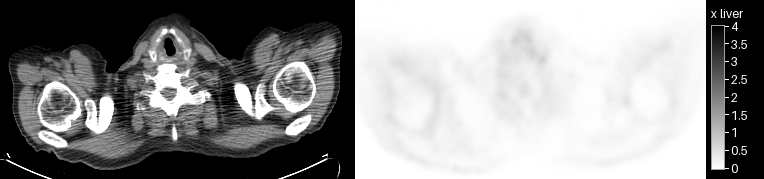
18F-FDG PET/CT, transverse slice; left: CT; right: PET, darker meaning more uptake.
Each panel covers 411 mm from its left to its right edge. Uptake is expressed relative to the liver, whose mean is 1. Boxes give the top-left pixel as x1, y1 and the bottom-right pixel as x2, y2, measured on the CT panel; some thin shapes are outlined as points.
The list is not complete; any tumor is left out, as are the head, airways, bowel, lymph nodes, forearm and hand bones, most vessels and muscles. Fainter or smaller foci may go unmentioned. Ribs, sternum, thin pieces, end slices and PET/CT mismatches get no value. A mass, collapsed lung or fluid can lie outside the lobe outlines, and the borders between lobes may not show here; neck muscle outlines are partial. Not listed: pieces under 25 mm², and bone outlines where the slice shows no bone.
Level of the lower cervical spine.
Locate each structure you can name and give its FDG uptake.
Left deep back muscles (part), x1=179 y1=106 x2=200 y2=132, mean uptake 0.2 times the liver's. The right deep back muscles (part) are at x1=145 y1=109 x2=166 y2=131, mean uptake 0.3 times the liver's. Left clavicle at x1=236 y1=85 x2=254 y2=116. Right clavicle x1=93 y1=98 x2=112 y2=134: mean uptake 0.1 times the liver's. Left humerus, x1=273 y1=61 x2=315 y2=111, mean uptake 0.1 times the liver's. The right humerus is at x1=38 y1=81 x2=80 y2=131, mean uptake 0.1 times the liver's. Left scapula, x1=254 y1=89 x2=280 y2=119 and x1=287 y1=115 x2=310 y2=134, mean uptake 0.1 times the liver's. Right scapula x1=39 y1=130 x2=66 y2=147 and x1=85 y1=101 x2=97 y2=131: mean uptake 0.2 times the liver's. Vertebrae (parts of three levels), x1=145 y1=65 x2=188 y2=85 and outline 178,80 184,87 193,81 197,84 189,89 185,104 180,105 173,116 159,106 152,106 151,99 140,93 143,90 156,90 158,84 161,86 157,90 161,96 170,101 177,94 177,88 172,85 and x1=187 y1=92 x2=204 y2=104 and x1=173 y1=129 x2=176 y2=139, mean uptake 0.3 times the liver's.